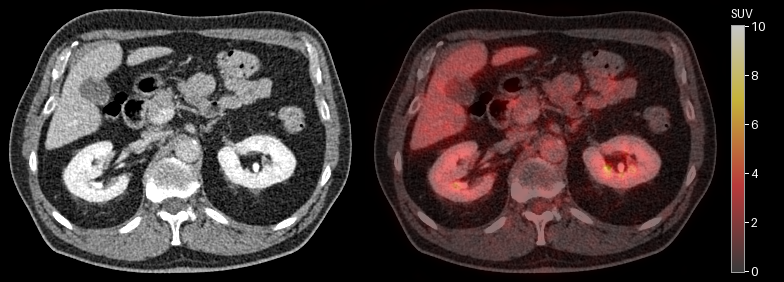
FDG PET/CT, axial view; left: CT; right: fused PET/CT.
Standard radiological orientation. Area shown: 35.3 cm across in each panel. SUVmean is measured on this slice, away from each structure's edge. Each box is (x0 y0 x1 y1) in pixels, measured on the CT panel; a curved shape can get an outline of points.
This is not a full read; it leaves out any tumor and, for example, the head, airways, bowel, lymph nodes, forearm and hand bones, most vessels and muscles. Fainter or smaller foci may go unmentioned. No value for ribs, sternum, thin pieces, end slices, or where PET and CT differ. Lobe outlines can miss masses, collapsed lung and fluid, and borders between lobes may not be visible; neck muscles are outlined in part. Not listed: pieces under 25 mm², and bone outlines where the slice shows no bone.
The slice passes through the abdomen.
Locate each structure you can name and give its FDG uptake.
Left adrenal at (203 119 216 131). Gallbladder (79 78 110 104): mean SUV 1.6. Left kidney, (217 135 295 187), mean SUV 2.6. Right kidney, (63 141 129 201), mean SUV 2.7. Liver, (45 42 122 149) and (126 47 172 64), mean SUV 2.5. Pancreas, (145 90 173 120), mean SUV 1.9. Stomach with its contents: (136 73 162 94). Aorta (176 139 199 161): mean SUV 2.0. IVC at (142 130 164 141). Portal or splenic vein at (153 107 173 123). The left paraspinal muscles are at (183 219 261 252), mean SUV 0.6. Right paraspinal muscles (91 222 169 255): mean SUV 0.7. Vertebrae (parts of two levels) at (170 158 181 164) and (146 182 196 201) and (188 207 195 220) and (160 212 187 244). Right ribs: (45 96 55 112) and (29 152 35 169) and (53 212 70 228) and (119 216 141 232). Left ribs at (320 101 329 118) and (322 164 330 184) and (204 207 227 223) and (276 218 295 228).
On PET there is increased uptake at (237 163 246 176), (253 170 259 177) and (264 166 270 173), in or next to the left kidney (brightest of these: SUV up to 6.0 here). Increased uptake in or close to the right kidney lies at (86 182 95 189); SUV up to 5.0 here.